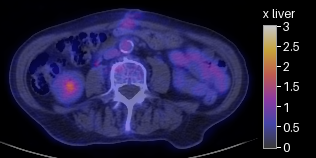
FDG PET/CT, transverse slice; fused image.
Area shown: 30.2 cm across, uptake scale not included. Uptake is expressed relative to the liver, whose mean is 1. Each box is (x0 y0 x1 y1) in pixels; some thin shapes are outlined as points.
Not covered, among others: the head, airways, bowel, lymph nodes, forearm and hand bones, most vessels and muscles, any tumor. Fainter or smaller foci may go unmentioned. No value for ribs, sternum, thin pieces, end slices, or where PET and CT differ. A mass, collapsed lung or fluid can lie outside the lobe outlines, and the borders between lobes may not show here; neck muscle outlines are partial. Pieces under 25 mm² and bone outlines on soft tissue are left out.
Abdomen.
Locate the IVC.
At (104 48 118 58).
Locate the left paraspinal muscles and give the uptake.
At (134 104 179 133); about 0.3 x liver.
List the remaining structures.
Right psoas muscle: (85 67 103 93); about 0.3 x liver
Aorta: (119 39 133 52)
Right kidney: (52 71 83 102); about 1.0 x liver
Vertebra: outline 124,59 143,66 145,86 153,97 145,97 132,105 128,130 127,105 120,100 104,101 99,97 112,85 110,74 113,65; about 0.7 x liver
Left psoas muscle: (150 59 168 91); about 0.3 x liver
Right paraspinal muscles: (76 105 125 135); about 0.3 x liver